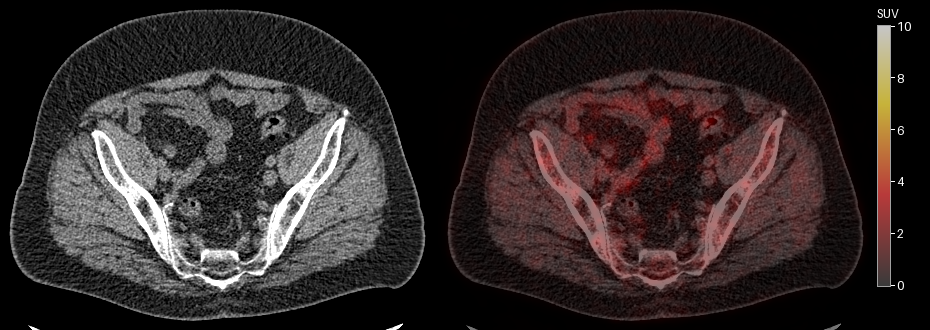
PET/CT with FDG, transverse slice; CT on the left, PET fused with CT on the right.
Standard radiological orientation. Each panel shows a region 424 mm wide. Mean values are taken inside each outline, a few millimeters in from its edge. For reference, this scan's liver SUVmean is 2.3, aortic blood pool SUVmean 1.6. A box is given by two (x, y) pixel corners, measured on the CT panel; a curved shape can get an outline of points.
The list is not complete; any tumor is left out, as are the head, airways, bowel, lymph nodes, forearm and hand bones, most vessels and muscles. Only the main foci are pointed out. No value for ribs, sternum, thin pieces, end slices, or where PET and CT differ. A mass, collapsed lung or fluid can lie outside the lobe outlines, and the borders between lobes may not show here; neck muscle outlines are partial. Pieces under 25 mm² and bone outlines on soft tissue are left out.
Pelvic level.
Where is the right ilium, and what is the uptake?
Outline (94, 130) (110, 139) (127, 174) (155, 201) (166, 227) (167, 254) (160, 255) (154, 248) (147, 230) (140, 225) (125, 196) (103, 171); SUVmean 1.5.
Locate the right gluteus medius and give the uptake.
At (51, 147)-(133, 231); SUVmean 0.9.
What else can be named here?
Left gluteus medius: (302, 141)-(383, 234); SUVmean 0.9
Left gluteus minimus: outline (347, 127) (355, 129) (363, 142) (338, 180) (324, 194) (316, 195) (316, 190) (336, 165) (342, 149) (342, 133); SUVmean 0.8
Left iliac artery: (265, 155)-(275, 166)
Right iliopsoas: (99, 123)-(155, 185); SUVmean 1.0
Right gluteus maximus: (51, 221)-(175, 291); SUVmean 0.6
Right iliac vein: (159, 166)-(170, 180)
Left gluteus maximus: outline (359, 219) (373, 219) (378, 227) (369, 246) (287, 282) (271, 283) (268, 280) (320, 236); SUVmean 0.5
Right iliac artery: (157, 156)-(164, 166)
Right gluteus minimus: outline (82, 136) (90, 139) (99, 166) (124, 198) (125, 208) (111, 200) (94, 178) (80, 152) (79, 139); SUVmean 0.8
Left iliopsoas: (276, 113)-(335, 182); SUVmean 0.9
Sacrum: outline (268, 227) (272, 258) (269, 265) (262, 274) (242, 272) (238, 280) (224, 288) (205, 282) (199, 275) (183, 277) (168, 259) (171, 255) (169, 235) (176, 241) (179, 254) (190, 264) (199, 264) (205, 249) (233, 250) (240, 261) (247, 263) (259, 254) and (163, 215)-(169, 226); SUVmean 1.2
Left ilium: outline (344, 110) (346, 120) (339, 136) (335, 165) (310, 196) (286, 245) (273, 259) (270, 226) (274, 209) (316, 162) (325, 136) (337, 119) (344, 117); SUVmean 1.4
Left iliac vein: (263, 169)-(276, 185)